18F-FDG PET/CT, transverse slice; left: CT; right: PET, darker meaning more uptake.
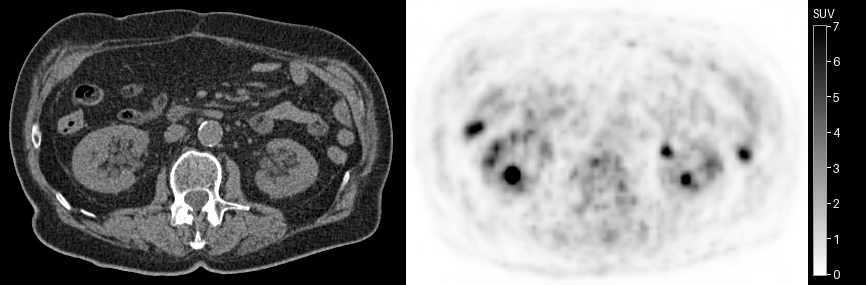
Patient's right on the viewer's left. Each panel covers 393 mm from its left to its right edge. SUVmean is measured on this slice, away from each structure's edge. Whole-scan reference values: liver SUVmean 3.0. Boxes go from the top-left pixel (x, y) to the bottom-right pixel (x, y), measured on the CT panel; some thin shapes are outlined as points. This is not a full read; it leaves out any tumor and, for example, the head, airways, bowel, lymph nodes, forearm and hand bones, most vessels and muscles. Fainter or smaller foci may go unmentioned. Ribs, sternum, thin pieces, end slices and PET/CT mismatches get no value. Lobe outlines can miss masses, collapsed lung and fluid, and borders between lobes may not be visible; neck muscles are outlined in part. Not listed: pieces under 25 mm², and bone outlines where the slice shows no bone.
Abdominal level.
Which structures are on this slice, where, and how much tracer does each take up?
The left kidney is at (254, 139) to (318, 196), SUVmean 2.9, similar to the liver. The right kidney is at (71, 125) to (147, 192), SUVmean 4.1, above the liver. Aorta, (198, 120) to (221, 145), SUVmean 1.6, below the liver. Inferior vena cava (164, 123) to (186, 142): SUVmean 1.4, below the liver. The left deep back muscles are at (208, 211) to (280, 252), SUVmean 1.3. The right deep back muscles are at (110, 216) to (189, 253), SUVmean 1.3. Left psoas, (227, 160) to (241, 196), SUVmean 1.0. Right psoas: (156, 173) to (167, 201). Vertebrae (parts of two levels), (170, 151) to (249, 224) and (181, 213) to (190, 222) and (208, 214) to (213, 222) and (191, 236) to (203, 247), SUVmean 2.7. Right ribs: (31, 125) to (40, 147) and (56, 193) to (69, 208) and (81, 209) to (93, 216). The left rib is at (342, 171) to (347, 185).
Increased uptake in or close to the left kidney lies at (255, 145) to (266, 156) and (274, 172) to (285, 186); brightest of these: peak above SUV 7, the top of the scale. On PET there is increased uptake at (80, 143) to (94, 166) and (96, 165) to (114, 185), in or next to the right kidney (highest among them: peak above SUV 7, the top of the scale).
There is increased uptake outside the named organs at (333, 148) to (343, 159) (peak above SUV 7, the top of the scale). Uptake is also increased at (60, 121) to (77, 135) (peak above SUV 7, the top of the scale).